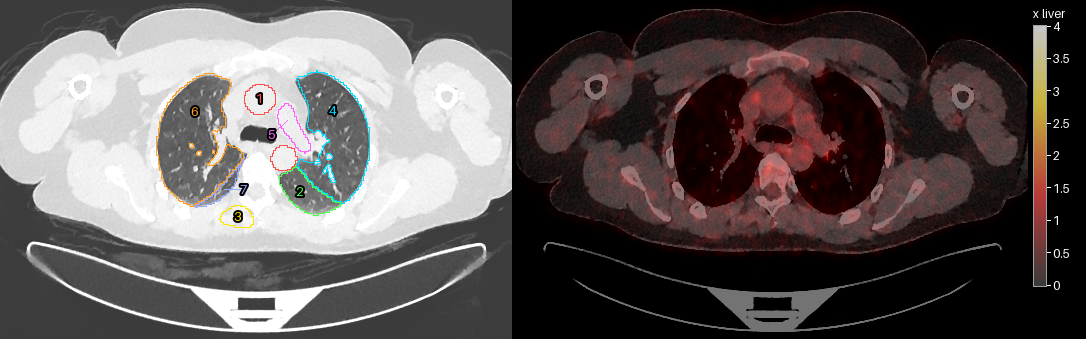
PET/CT with FDG, axial slice (lung window); CT on the left, PET fused with CT on the right.
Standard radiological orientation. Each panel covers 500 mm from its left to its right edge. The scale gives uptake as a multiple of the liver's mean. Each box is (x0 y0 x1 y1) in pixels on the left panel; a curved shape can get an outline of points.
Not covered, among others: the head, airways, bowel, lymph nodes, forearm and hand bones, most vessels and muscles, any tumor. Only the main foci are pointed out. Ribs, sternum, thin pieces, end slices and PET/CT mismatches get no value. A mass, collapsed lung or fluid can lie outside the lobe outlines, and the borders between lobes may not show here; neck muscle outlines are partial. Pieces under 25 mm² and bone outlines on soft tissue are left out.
Chest.
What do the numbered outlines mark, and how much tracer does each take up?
1: aorta, mean uptake 0.8 times the liver's
2: left lower lobe, mean uptake 0.3 times the liver's
3: right deep back muscles, mean uptake 0.5 times the liver's
4: left upper lobe, mean uptake 0.2 times the liver's
5: pulmonary artery, mean uptake 0.8 times the liver's
6: right upper lobe, mean uptake 0.2 times the liver's
7: right lower lobe
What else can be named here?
Left deep back muscles: (261 206 291 227); mean uptake 0.4 times the liver's
Left humerus: (436 84 458 107); mean uptake 0.2 times the liver's
Right humerus: (67 73 91 98); mean uptake 0.2 times the liver's
Left scapula: outline 401,181 407,182 407,189 400,200 390,204 374,223 364,229 359,229 359,225 374,219 384,210 393,195 394,188
Right scapula: outline 112,167 119,170 134,206 149,214 152,217 151,221 147,221 136,212 130,203 129,194 107,178 106,170
Sternum: (231 51 292 71)
Vertebra: (242 156 271 189) and (239 197 274 218); mean uptake 1.0 times the liver's
Right ribs: (158 92 173 113) and (151 146 157 167) and (157 182 166 199) and (174 203 190 218)
Left ribs: (348 86 364 107) and (369 145 374 167) and (273 177 280 189) and (355 185 365 201) and (323 209 344 224)